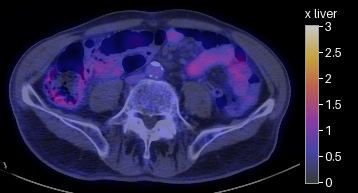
[18F]FDG PET/CT, axial view; PET fused with CT.
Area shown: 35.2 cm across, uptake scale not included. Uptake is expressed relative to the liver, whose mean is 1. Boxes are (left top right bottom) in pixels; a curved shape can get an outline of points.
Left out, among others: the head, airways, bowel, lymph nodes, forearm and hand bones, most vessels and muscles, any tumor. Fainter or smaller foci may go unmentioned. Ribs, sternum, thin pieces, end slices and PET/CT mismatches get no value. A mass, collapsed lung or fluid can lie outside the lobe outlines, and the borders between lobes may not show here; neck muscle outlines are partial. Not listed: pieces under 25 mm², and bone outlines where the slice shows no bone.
Pelvis.
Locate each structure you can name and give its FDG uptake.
Outlined structures:
Aorta: (149 65 161 74)
Left deep back muscles: (152 144 187 175); mean uptake 0.2 times the liver's
Right deep back muscles: (109 133 141 173); mean uptake 0.3 times the liver's
Left gluteus medius: outline 255,120 259,120 260,125 252,136 213,151 205,151 219,137 239,130; mean uptake 0.3 times the liver's
Right gluteus medius: outline 38,111 83,135 91,147 85,149 57,134 39,118; mean uptake 0.3 times the liver's
Left psoas: (184 83 210 115); mean uptake 0.3 times the liver's
Right psoas: (90 80 121 110); mean uptake 0.3 times the liver's
Right iliacus: (59 112 80 119)
Left ilium: outline 268,100 272,102 272,108 267,114 215,137 195,159 189,156 188,149 201,132 244,121; mean uptake 0.4 times the liver's
Right ilium: outline 27,86 51,110 71,120 95,126 107,143 107,153 100,156 94,144 79,130 25,102 22,91; mean uptake 0.4 times the liver's
Sacrum: (123 120 129 131) and (169 125 174 132)
Vertebra: (110 80 191 158); mean uptake 0.5 times the liver's